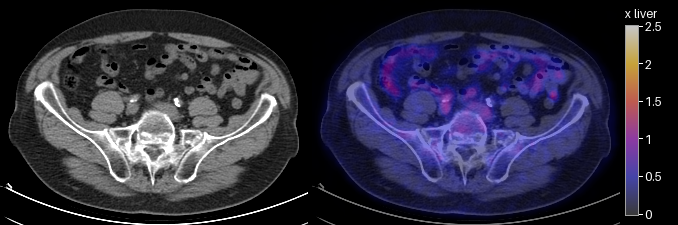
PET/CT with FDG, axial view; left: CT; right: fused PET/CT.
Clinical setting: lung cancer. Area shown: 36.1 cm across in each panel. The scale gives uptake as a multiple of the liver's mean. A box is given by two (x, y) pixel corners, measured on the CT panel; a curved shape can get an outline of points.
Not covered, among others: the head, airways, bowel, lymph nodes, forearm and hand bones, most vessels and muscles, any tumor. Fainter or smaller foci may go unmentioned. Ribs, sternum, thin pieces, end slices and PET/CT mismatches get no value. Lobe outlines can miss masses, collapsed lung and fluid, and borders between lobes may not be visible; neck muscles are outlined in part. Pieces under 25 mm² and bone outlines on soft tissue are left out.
Pelvic level.
| Structure | Location | Uptake |
|---|---|---|
| left iliac artery | (173, 98)-(182, 106) | - |
| right iliac artery | (130, 95)-(138, 101) | - |
| left iliac vein | (159, 102)-(180, 120) | - |
| right iliac vein | (126, 102)-(137, 113) | - |
| left deep back muscles | (157, 172)-(176, 192) | mean uptake 0.3 times the liver's |
| right deep back muscles | (129, 168)-(148, 190) | mean uptake 0.3 times the liver's |
| left gluteus maximus | (187, 167)-(240, 195) | mean uptake 0.3 times the liver's |
| right gluteus maximus | (62, 158)-(111, 190) | mean uptake 0.3 times the liver's |
| left gluteus medius | outline (272, 116) (276, 119) (274, 130) (260, 151) (221, 166) (208, 169) (203, 167) (203, 162) (211, 154) (248, 136) | mean uptake 0.3 times the liver's |
| right gluteus medius | outline (36, 106) (45, 109) (71, 134) (94, 147) (101, 154) (102, 160) (89, 161) (50, 143) (40, 130) (35, 113) | mean uptake 0.3 times the liver's |
| left iliopsoas | (188, 98)-(256, 134) | mean uptake 0.3 times the liver's |
| right iliopsoas | (63, 92)-(123, 129) | mean uptake 0.4 times the liver's |
| left ilium | outline (264, 94) (271, 96) (275, 105) (263, 122) (212, 149) (200, 161) (191, 180) (180, 182) (175, 179) (184, 156) (202, 140) (205, 133) (220, 137) (239, 129) (253, 115) | mean uptake 0.5 times the liver's |
| right ilium | outline (45, 82) (52, 84) (62, 108) (79, 126) (90, 131) (106, 129) (126, 160) (129, 175) (124, 181) (117, 180) (111, 174) (105, 157) (90, 140) (65, 124) (37, 99) (34, 92) | mean uptake 0.5 times the liver's |
| sacrum | (109, 111)-(202, 182) | mean uptake 0.6 times the liver's |